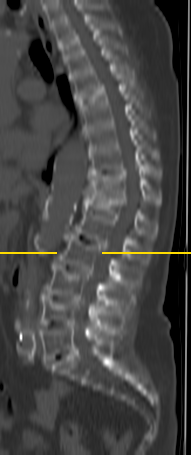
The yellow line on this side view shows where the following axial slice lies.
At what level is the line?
The slice is at L2.
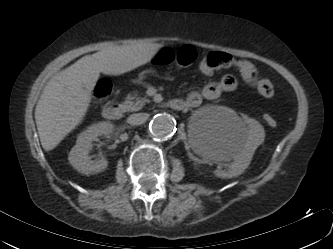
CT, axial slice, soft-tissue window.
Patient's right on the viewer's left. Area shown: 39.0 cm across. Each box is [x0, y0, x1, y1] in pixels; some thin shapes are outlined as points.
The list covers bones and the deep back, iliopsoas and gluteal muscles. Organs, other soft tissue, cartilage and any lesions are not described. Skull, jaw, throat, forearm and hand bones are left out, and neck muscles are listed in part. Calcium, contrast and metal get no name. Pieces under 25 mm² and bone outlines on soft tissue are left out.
| Structure | Location |
|---|---|
| part of L1 | [137, 192, 160, 219] |
| L2 vertebra | [128, 144, 165, 199] |
| left deep back muscles | [155, 192, 199, 224] |
| right deep back muscles | [85, 197, 142, 221] |
| left psoas | [172, 158, 182, 180] |
| right psoas | [116, 161, 126, 183] |
| right ribs | [34, 136, 42, 155] and [70, 182, 85, 192] |
| left ribs | [276, 146, 280, 152] and [221, 182, 236, 190] |